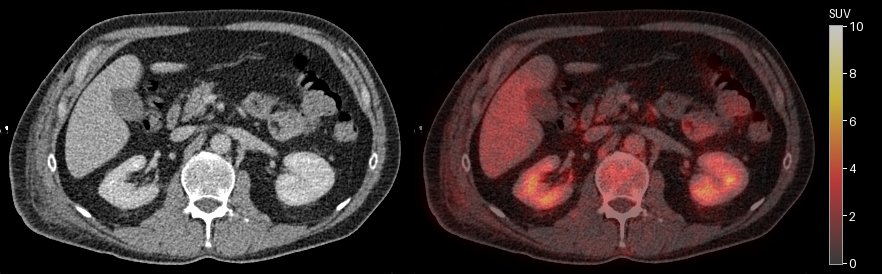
18F-FDG PET/CT, transverse slice; left: CT; right: fused PET/CT.
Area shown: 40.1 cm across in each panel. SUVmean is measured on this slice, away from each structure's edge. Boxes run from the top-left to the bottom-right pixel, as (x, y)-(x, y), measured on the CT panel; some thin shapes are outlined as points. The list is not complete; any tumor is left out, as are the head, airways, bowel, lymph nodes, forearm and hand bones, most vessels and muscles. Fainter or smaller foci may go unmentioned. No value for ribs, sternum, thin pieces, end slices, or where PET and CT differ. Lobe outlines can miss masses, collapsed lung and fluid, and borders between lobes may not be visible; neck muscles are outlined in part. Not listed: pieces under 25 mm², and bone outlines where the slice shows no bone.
Abdominal level.
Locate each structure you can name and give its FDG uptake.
[{"structure": "gallbladder", "location": "(111, 88)-(142, 120)", "uptake": "SUVmean 1.5"}, {"structure": "left kidney", "location": "(276, 151)-(333, 204)", "uptake": "SUVmean 3.2"}, {"structure": "right kidney", "location": "(99, 154)-(158, 207)", "uptake": "SUVmean 3.5"}, {"structure": "liver", "location": "(65, 54)-(141, 177) and (151, 62)-(182, 72)", "uptake": "SUVmean 2.1"}, {"structure": "pancreas", "location": "(183, 82)-(213, 120)", "uptake": "SUVmean 1.0"}, {"structure": "aorta", "location": "(210, 133)-(230, 152)", "uptake": "SUVmean 1.9"}, {"structure": "inferior vena cava", "location": "(171, 125)-(193, 141)"}, {"structure": "left deep back muscles", "location": "(214, 218)-(295, 254)", "uptake": "SUVmean 0.8"}, {"structure": "right deep back muscles", "location": "(122, 219)-(202, 252)", "uptake": "SUVmean 0.8"}, {"structure": "left psoas", "location": "(234, 171)-(249, 206)", "uptake": "SUVmean 1.0"}, {"structure": "right psoas", "location": "(165, 176)-(182, 207)", "uptake": "SUVmean 0.9"}, {"structure": "vertebra", "location": "(182, 151)-(235, 238)", "uptake": "SUVmean 2.5"}, {"structure": "right ribs", "location": "(48, 154)-(55, 170) and (76, 207)-(88, 217)"}, {"structure": "left ribs", "location": "(370, 153)-(376, 167) and (337, 199)-(349, 209)"}]
Increased uptake in or close to the left kidney lies at (280, 182)-(302, 196) and (310, 172)-(322, 187); highest among them: peak SUV 5.7 in this picture. Increased uptake in or close to the right kidney lies at (112, 174)-(124, 194) and (125, 192)-(142, 205); highest among them: peak SUV 5.3 in this picture.